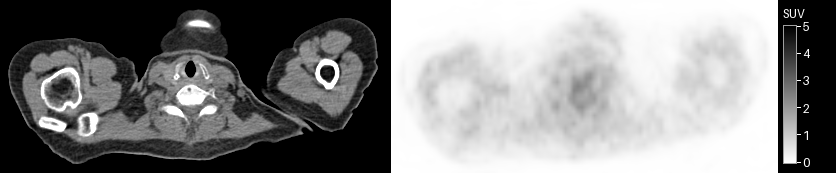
18F-FDG PET/CT, axial view; left: CT; right: PET, darker meaning more uptake.
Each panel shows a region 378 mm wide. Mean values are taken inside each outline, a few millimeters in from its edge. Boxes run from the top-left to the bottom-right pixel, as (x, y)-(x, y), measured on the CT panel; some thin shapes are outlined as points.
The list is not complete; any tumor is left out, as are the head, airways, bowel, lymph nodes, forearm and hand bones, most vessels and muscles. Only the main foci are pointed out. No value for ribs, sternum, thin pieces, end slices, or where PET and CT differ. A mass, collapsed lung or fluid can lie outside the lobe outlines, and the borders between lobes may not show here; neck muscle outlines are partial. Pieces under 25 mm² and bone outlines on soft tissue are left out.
Level of the lower cervical spine.
| Structure | Location | Uptake |
|---|---|---|
| right thyroid lobe | (165, 69)-(173, 82) | - |
| left deep back muscles (part) | (197, 117)-(221, 139) | SUVmean 1.0 |
| right deep back muscles (part) | (155, 117)-(184, 138) | SUVmean 1.1 |
| right clavicle | (78, 113)-(99, 135) | SUVmean 1.0 |
| left humerus | (316, 59)-(338, 89) | SUVmean 0.4 |
| right humerus | (40, 67)-(81, 112) | SUVmean 0.5 |
| right scapula | (39, 117)-(65, 131) | - |
| cervical vertebrae (parts of two levels) | (176, 85)-(215, 104) and (161, 105)-(182, 114) and (201, 105)-(215, 114) | SUVmean 2.0 |